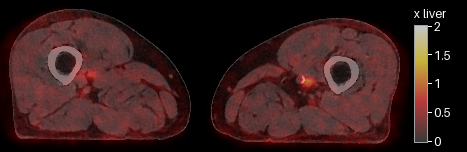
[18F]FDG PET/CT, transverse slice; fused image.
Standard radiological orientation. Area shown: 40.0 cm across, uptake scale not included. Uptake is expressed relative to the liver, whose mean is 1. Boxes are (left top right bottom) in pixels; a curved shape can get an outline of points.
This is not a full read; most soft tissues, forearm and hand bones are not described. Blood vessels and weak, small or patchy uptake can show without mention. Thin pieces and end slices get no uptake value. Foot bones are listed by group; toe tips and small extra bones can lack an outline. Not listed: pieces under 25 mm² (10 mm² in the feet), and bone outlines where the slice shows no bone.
Thighs.
| Structure | Location | Uptake |
|---|---|---|
| left femur | (324 55 359 92) | mean uptake 0.1 times the liver's |
| right femur | (47 46 81 83) | mean uptake 0.1 times the liver's |